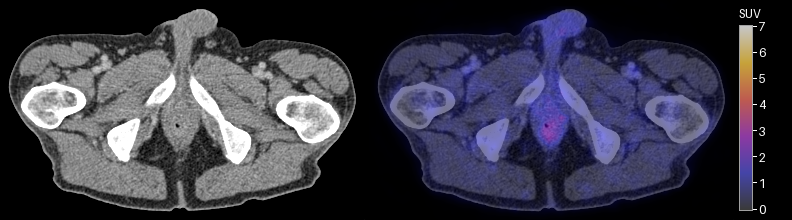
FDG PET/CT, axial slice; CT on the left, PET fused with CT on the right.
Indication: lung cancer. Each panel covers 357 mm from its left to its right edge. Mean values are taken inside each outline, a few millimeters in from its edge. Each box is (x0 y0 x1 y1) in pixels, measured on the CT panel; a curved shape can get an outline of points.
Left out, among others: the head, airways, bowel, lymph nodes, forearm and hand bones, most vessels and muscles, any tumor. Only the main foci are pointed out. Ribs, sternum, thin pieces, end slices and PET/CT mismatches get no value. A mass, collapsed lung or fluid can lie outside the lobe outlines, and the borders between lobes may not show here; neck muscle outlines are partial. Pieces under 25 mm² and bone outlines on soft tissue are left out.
Pelvic level.
Outlined structures:
- Left gluteus maximus: (199 143 309 199); SUVmean 0.6
- Right gluteus maximus: (53 133 163 196); SUVmean 0.5
- Left iliopsoas: (272 77 291 93); SUVmean 0.9
- Right iliopsoas: (71 70 90 87); SUVmean 0.8
- Left inferior pubic (ischiopubic) ramus and ischium: outline 190,76 214,100 223,118 249,136 249,149 240,161 233,162 228,158 215,123 193,95; SUVmean 1.0
- Right ischium: (107 117 140 161); SUVmean 1.0
- Right pubic bone: (147 74 174 105); SUVmean 0.8
- Left femur: (276 95 339 143); SUVmean 0.6
- Right femur: (21 82 85 128); SUVmean 0.6